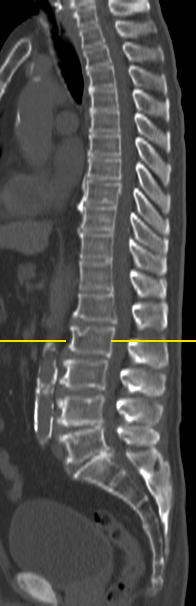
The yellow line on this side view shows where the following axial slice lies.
The line crosses the L2 vertebral body.
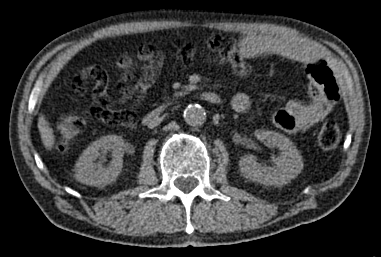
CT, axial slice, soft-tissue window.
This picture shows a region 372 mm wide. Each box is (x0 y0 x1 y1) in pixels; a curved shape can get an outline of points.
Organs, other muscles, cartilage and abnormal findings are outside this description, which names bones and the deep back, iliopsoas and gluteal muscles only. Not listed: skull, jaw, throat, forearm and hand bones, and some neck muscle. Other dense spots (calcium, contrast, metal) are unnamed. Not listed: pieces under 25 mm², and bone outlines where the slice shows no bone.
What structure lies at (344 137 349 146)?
Left 11th rib.
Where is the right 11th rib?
At (35 153 41 166).
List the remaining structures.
L2 vertebra: outline 181,133 201,141 209,164 207,182 229,198 208,200 196,194 189,204 191,233 187,231 187,210 180,196 173,194 166,200 157,196 141,197 144,192 161,185 164,179 162,147 173,135
Left deep back muscles: (193 198 266 231)
Right 12th rib: (65 187 78 196)
Right psoas: (139 144 155 183)
Right deep back muscles: (98 200 183 231)
Left psoas: (213 143 226 182)